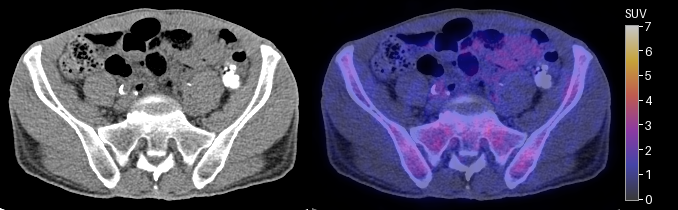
FDG PET/CT, axial slice; left: CT; right: fused PET/CT.
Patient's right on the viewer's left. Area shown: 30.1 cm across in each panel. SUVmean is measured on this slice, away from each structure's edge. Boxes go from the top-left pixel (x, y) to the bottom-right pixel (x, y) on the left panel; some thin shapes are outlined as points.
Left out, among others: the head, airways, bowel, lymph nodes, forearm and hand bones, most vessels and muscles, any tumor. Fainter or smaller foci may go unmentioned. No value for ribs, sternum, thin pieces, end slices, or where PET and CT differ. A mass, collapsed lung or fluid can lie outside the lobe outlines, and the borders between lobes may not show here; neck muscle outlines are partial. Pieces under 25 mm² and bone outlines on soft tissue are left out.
The slice passes through the pelvis.
[{"structure": "left iliac artery", "location": "(183, 84) to (193, 93)"}, {"structure": "right iliac artery", "location": "(117, 84) to (130, 94)"}, {"structure": "left iliac vein", "location": "(183, 98) to (197, 114)"}, {"structure": "right iliac vein", "location": "(115, 97) to (128, 110)"}, {"structure": "left deep back muscles", "location": "(161, 169) to (188, 193)", "uptake": "SUVmean 0.9"}, {"structure": "right deep back muscles", "location": "(121, 168) to (150, 193)", "uptake": "SUVmean 0.8"}, {"structure": "left gluteus maximus", "location": "(218, 158) to (262, 184)", "uptake": "SUVmean 0.8"}, {"structure": "right gluteus maximus", "location": "(40, 149) to (93, 185)", "uptake": "SUVmean 0.6"}, {"structure": "left gluteus medius", "location": "(231, 80) to (294, 160)", "uptake": "SUVmean 0.8"}, {"structure": "right gluteus medius", "location": "(14, 94) to (85, 159)", "uptake": "SUVmean 0.8"}, {"structure": "right gluteus minimus", "location": "outline (24, 74) (30, 78) (31, 88) (36, 96) (54, 114) (47, 113) (42, 108) (37, 107) (29, 99) (23, 79)"}, {"structure": "left iliacus", "location": "outline (254, 61) (259, 61) (260, 77) (250, 102) (230, 122) (220, 127) (214, 125) (212, 115) (220, 111) (248, 80)", "uptake": "SUVmean 1.1"}, {"structure": "left psoas", "location": "(192, 72) to (222, 111)", "uptake": "SUVmean 1.1"}, {"structure": "right iliopsoas", "location": "(47, 69) to (116, 122)", "uptake": "SUVmean 1.1"}, {"structure": "left ilium", "location": "outline (261, 45) (269, 45) (280, 56) (272, 73) (269, 98) (241, 126) (232, 140) (223, 167) (211, 181) (198, 188) (193, 182) (196, 166) (219, 134) (244, 113) (258, 90) (262, 75)", "uptake": "SUVmean 2.0"}, {"structure": "right ilium", "location": "outline (36, 45) (40, 45) (40, 66) (55, 98) (72, 116) (91, 126) (117, 168) (118, 179) (112, 187) (104, 185) (90, 167) (83, 143) (72, 126) (36, 93) (24, 61) (24, 54)", "uptake": "SUVmean 1.9"}, {"structure": "sacrum", "location": "(98, 110) to (214, 165) and (136, 156) to (172, 181)", "uptake": "SUVmean 2.1"}, {"structure": "vertebra", "location": "(145, 99) to (158, 101)"}]